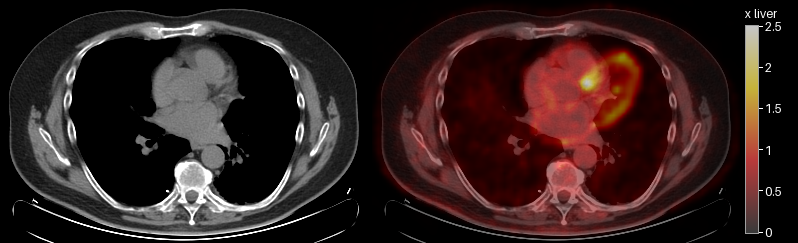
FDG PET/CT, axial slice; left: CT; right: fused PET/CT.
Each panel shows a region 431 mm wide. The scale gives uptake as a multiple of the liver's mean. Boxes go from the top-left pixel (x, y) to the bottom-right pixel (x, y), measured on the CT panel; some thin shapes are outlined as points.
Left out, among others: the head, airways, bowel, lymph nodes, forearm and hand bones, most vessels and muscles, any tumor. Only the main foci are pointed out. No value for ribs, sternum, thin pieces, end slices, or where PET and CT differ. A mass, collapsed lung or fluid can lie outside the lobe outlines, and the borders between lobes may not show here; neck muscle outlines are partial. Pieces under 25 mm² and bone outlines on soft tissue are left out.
Chest.
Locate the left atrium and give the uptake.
At (166, 103) to (218, 140); mean uptake 0.7 times the liver's.
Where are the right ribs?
At (77, 41) to (102, 58) and (66, 69) to (74, 83) and (64, 93) to (70, 109) and (68, 122) to (75, 142) and outline (85, 166) (100, 188) (119, 205) (134, 210) (144, 210) (125, 210) (113, 206) (102, 197) (88, 179) (84, 171) and outline (176, 185) (179, 192) (174, 200) (159, 210) (156, 210) (151, 206) (163, 201) (173, 191).
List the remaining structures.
Left lower lobe: (215, 142) to (287, 202); mean uptake 0.3 times the liver's
Left deep back muscles: (197, 208) to (226, 222); mean uptake 0.4 times the liver's
Left ribs: (264, 42) to (283, 53) and (290, 66) to (298, 79) and (297, 94) to (304, 108) and (295, 124) to (303, 143) and outline (289, 168) (289, 174) (279, 192) (269, 203) (259, 208) (228, 210) (205, 195) (205, 190) (209, 188) (215, 196) (228, 204) (252, 206) (267, 198) (276, 189)
Vertebrae (parts of two levels): outline (185, 162) (196, 162) (209, 173) (208, 181) (202, 189) (202, 197) (219, 209) (219, 212) (213, 211) (206, 202) (196, 202) (199, 193) (194, 189) (184, 193) (185, 202) (178, 201) (181, 187) (176, 172) (179, 165) and (164, 204) to (173, 211) and (184, 206) to (197, 221)
Right atrium: (151, 62) to (171, 103); mean uptake 0.7 times the liver's
Left scapula: (311, 123) to (328, 155)
Myocardium: (217, 79) to (234, 98); peak uptake 2.3 times the liver's mean
Aorta: (172, 75) to (203, 100) and (201, 144) to (224, 168); mean uptake 0.7 times the liver's
Right ventricle: (176, 48) to (225, 82); mean uptake 0.8 times the liver's
Left upper lobe: (218, 36) to (298, 163); mean uptake 0.2 times the liver's
Right deep back muscles: (157, 208) to (187, 221); mean uptake 0.3 times the liver's
Right scapula: (39, 129) to (68, 164)
Right upper lobe: (154, 39) to (170, 42)
Sternum: (159, 24) to (196, 37)
Right lower lobe: (80, 125) to (189, 205); mean uptake 0.3 times the liver's
Right middle lobe: (71, 38) to (176, 145); mean uptake 0.3 times the liver's